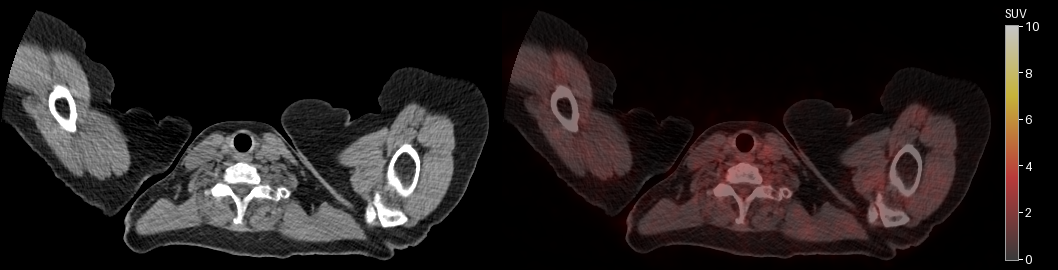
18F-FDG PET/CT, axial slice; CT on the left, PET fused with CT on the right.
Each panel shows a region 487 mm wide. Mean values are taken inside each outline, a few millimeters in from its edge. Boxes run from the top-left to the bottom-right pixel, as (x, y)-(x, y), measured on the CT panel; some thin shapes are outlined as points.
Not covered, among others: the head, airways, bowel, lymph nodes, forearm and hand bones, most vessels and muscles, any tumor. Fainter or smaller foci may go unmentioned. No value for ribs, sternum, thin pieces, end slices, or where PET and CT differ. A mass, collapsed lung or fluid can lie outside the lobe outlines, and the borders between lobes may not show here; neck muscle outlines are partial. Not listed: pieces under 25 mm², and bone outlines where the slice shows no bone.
The slice passes through the lower neck.
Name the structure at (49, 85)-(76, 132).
Right humerus, SUVmean about 0.5.
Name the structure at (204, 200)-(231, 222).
Right deep back muscles (part), SUVmean about 0.9.
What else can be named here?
Left clavicle: (366, 205)-(375, 221)
Left deep back muscles (part): (248, 202)-(276, 229); SUVmean about 0.7
Vertebrae (parts of two levels): (226, 163)-(256, 182) and (252, 176)-(259, 182) and (206, 185)-(230, 193) and (251, 186)-(279, 199) and outline (221, 188) (230, 189) (241, 202) (249, 194) (256, 194) (248, 200) (240, 222) (234, 221) (238, 215) (238, 208) (232, 196) (228, 193) (214, 195) (214, 191)
Left humerus: (387, 143)-(419, 197); SUVmean about 0.5
Right thyroid lobe: (222, 144)-(228, 152)
Left rib: (278, 188)-(288, 196)
Left scapula: (373, 192)-(405, 226); SUVmean about 0.8